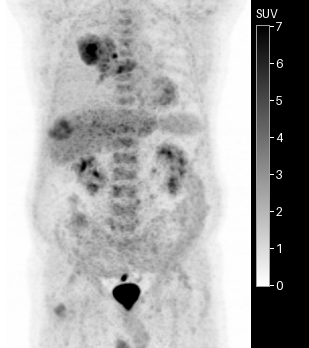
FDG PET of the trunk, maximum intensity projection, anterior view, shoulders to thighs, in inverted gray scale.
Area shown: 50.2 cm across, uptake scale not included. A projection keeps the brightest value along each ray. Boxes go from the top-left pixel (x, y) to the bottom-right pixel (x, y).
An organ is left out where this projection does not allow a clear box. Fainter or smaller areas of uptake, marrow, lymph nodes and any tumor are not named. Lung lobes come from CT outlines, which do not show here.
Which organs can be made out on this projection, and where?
Organs that stand out:
Liver: (45, 107) to (154, 176); projected value about SUV 3.0
Spleen: (152, 110) to (201, 137); projected value about SUV 2.2
Left kidney: (150, 137) to (191, 198); peak SUV 6.8 in this picture
Right kidney: (64, 154) to (111, 200); peak over SUV 7, where the scale ends
Urinary bladder: (110, 281) to (141, 312); peak over SUV 7, where the scale ends
Increased uptake in the chest, right of the midline covers (76, 35) to (118, 81) (peak over SUV 7, where the scale ends). A focus of increased uptake lies in the chest, near the midline, at (111, 58) to (137, 77); peak SUV 6.6 in this picture. Focal uptake over the spine, at (112, 185) to (121, 196): peak SUV 5.5 in this picture. There is a focus of increased uptake over the spine (peak SUV 5.4 in this picture), at (117, 123) to (129, 132). A focus of increased uptake lies over the spine, at (125, 125) to (135, 132); peak SUV 5.0 in this picture. Focal uptake over the spine, at (127, 155) to (135, 162): peak SUV 5.0 in this picture.
Further areas of uptake project over the abdomen or pelvis at (49, 119) to (74, 141) and (119, 272) to (127, 282); highest among them: peak over SUV 7, where the scale ends.